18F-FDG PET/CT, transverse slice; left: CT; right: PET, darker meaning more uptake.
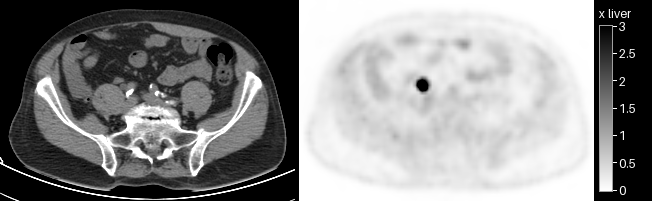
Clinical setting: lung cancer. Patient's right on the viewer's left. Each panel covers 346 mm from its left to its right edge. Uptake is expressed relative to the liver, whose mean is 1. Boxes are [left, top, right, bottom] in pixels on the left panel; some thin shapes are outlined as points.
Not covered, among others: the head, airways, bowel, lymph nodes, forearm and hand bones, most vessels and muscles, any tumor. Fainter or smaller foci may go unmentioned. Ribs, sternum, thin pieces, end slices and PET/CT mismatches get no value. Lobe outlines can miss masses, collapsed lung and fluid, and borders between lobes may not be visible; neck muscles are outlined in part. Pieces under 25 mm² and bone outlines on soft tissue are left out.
The slice passes through the pelvis.
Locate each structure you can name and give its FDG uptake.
| Structure | Location | Uptake |
|---|---|---|
| left common iliac artery | [149, 84, 175, 104] | - |
| right iliac artery | [126, 82, 135, 96] | - |
| left common iliac vein | [143, 93, 168, 108] | - |
| right iliac vein | [124, 97, 136, 110] | - |
| left deep back muscles | [157, 157, 186, 177] | mean uptake 0.3 times the liver's |
| right deep back muscles | [118, 157, 146, 176] | mean uptake 0.4 times the liver's |
| left gluteus medius | outline 260,94 266,102 260,132 235,151 217,160 207,161 205,155 211,144 246,115 | mean uptake 0.3 times the liver's |
| right gluteus medius | outline 36,102 41,102 65,128 97,147 99,160 92,161 76,155 49,140 37,124 | mean uptake 0.4 times the liver's |
| left psoas | [181, 82, 209, 114] | mean uptake 0.4 times the liver's |
| left iliacus | outline 240,85 241,99 233,116 218,127 205,128 203,124 206,121 231,105 | mean uptake 0.4 times the liver's |
| right psoas | [93, 85, 123, 115] | mean uptake 0.5 times the liver's |
| right iliacus | outline 62,100 75,119 79,121 95,119 102,125 103,130 94,132 80,126 68,115 | mean uptake 0.5 times the liver's |
| left ilium | outline 248,72 259,79 260,87 240,117 206,145 202,154 202,165 192,175 189,165 192,148 203,131 215,132 234,116 243,97 | mean uptake 0.6 times the liver's |
| right ilium | outline 45,77 49,77 66,116 86,132 106,138 116,161 112,175 102,166 103,155 99,145 64,123 48,102 36,92 38,83 | mean uptake 0.5 times the liver's |
| sacrum | [107, 118, 200, 164] | mean uptake 0.6 times the liver's |
| vertebra | [139, 106, 169, 115] | - |
Further areas of uptake in the abdomen or pelvis: [117, 78, 129, 91]; peak above 3 times the liver's mean, the top of the scale.